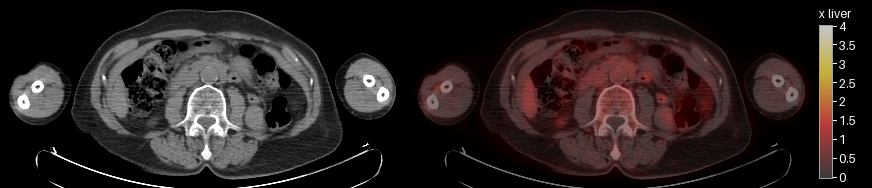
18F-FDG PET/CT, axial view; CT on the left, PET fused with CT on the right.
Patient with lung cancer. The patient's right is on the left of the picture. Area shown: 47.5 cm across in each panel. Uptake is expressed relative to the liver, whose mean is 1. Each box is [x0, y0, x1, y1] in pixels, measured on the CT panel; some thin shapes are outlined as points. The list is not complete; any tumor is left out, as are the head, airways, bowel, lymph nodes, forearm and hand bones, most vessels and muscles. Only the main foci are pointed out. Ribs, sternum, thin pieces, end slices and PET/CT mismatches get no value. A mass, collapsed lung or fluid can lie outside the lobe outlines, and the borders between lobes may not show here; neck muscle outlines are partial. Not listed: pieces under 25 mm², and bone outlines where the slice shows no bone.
The slice passes through the abdomen.
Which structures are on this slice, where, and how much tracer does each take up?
The liver is at [111, 78, 128, 117], mean uptake on this slice 0.9 times the whole liver's mean. The stomach is at [192, 40, 219, 52]. Aorta [200, 65, 217, 82]: mean uptake 0.7 times the liver's. Inferior vena cava: [184, 73, 198, 85]. Left deep back muscles [212, 133, 253, 166]: mean uptake 0.2 times the liver's. Right deep back muscles, [153, 135, 200, 166], mean uptake 0.3 times the liver's. The left psoas is at [229, 91, 243, 123], mean uptake 0.2 times the liver's. Right psoas [166, 93, 181, 123]: mean uptake 0.3 times the liver's. Vertebrae (parts of two levels), [175, 86, 239, 135] and [192, 129, 197, 134] and [202, 146, 210, 158], mean uptake 0.6 times the liver's.